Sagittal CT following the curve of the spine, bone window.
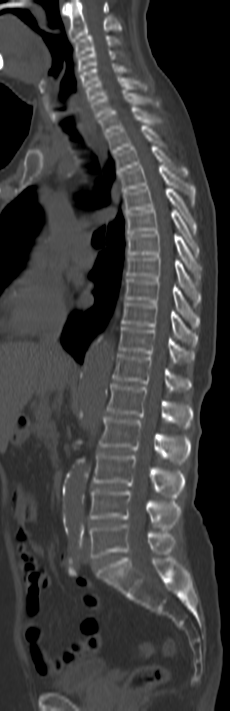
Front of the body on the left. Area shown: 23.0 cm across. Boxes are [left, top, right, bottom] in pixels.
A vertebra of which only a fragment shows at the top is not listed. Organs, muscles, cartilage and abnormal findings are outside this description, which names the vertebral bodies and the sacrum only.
Vertebral bodies, top to bottom:
C1: [61, 3, 69, 14] (anterior arch)
C2: [68, 0, 87, 41] (only partly shown)
C3: [75, 37, 94, 53]
C4: [78, 55, 96, 68]
C5: [81, 71, 96, 83]
C6: [87, 85, 102, 98]
C7: [93, 99, 108, 113]
T1: [100, 113, 119, 131]
T2: [107, 131, 130, 151]
T3: [115, 150, 136, 170]
T4: [121, 170, 144, 188]
T5: [124, 189, 150, 209]
T6: [127, 210, 156, 233]
T7: [129, 234, 159, 254]
T8: [127, 258, 159, 278]
T9: [126, 281, 158, 302]
T10: [123, 303, 156, 326]
T11: [120, 330, 153, 352]
T12: [115, 356, 150, 381]
L1: [109, 384, 145, 413]
L2: [100, 418, 139, 447]
L3: [95, 455, 133, 483]
L4: [91, 491, 130, 518]
L5: [90, 525, 128, 556]
Sacrum and coccyx: [96, 555, 201, 683]